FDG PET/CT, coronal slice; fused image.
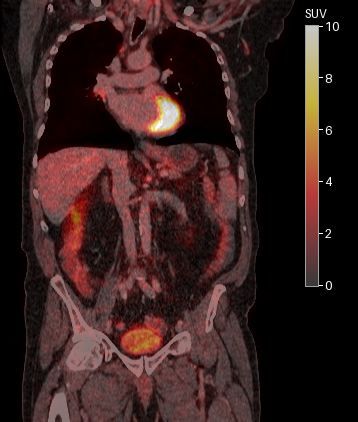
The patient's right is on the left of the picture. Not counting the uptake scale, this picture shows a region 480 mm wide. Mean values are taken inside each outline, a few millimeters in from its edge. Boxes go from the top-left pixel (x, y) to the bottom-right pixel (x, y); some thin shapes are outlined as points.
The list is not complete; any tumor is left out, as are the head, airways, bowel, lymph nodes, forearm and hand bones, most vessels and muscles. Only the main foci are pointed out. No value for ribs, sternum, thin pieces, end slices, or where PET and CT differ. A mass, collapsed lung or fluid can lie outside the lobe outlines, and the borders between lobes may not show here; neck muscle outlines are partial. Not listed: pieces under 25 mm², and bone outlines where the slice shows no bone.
The plane lies in the middle of the trunk.
Structures:
Bladder: (120, 328) to (159, 353); SUV up to 6.2 here
Liver: (37, 148) to (107, 224) and (124, 152) to (126, 162); mean SUV 2.2
Lower lobe of the left lung: (157, 94) to (238, 155); mean SUV 0.1, well below the liver
Lower lobe of the right lung: (37, 103) to (131, 158); mean SUV 0.3, well below the liver
Middle lobe of the right lung: (49, 79) to (103, 110); mean SUV 0.5, well below the liver
Upper lobe of the left lung: (153, 28) to (224, 115); mean SUV 0.4, well below the liver
Upper lobe of the right lung: (51, 21) to (121, 82); mean SUV 0.3, well below the liver
Pancreas: (167, 171) to (181, 179); mean SUV 1.5, below the liver
Spleen: (214, 148) to (236, 218); mean SUV 1.4, below the liver
Stomach with its contents: (146, 144) to (197, 172); mean SUV 1.5, below the liver
Left lobe of the thyroid: (148, 9) to (151, 25)
Right lobe of the thyroid: (127, 8) to (133, 23)
Heart muscle: (153, 101) to (181, 136); mean SUV 7.8, well above the liver
Left atrium: (110, 92) to (160, 130); mean SUV 2.0, similar to the liver
Left ventricle: (155, 109) to (167, 130)
Aorta: (139, 199) to (150, 252) and (127, 53) to (150, 68); mean SUV 1.6, below the liver
Left iliac artery: (152, 278) to (160, 292)
Left external iliac artery: (177, 319) to (182, 323)
Right iliac artery: (119, 283) to (126, 299)
Right external iliac artery: (106, 319) to (111, 325)
Left iliac vein: (139, 279) to (154, 297); mean SUV 1.4, below the liver
Left external iliac vein: (174, 323) to (181, 331)
Right common iliac vein: (124, 276) to (131, 292)
Right external iliac vein: (105, 324) to (111, 333)
IVC: (106, 150) to (134, 262); mean SUV 1.6, below the liver
Portal or splenic vein: (159, 171) to (167, 177)
Pulmonary artery: (103, 68) to (156, 87); mean SUV 1.6, below the liver
Right gluteus medius: (39, 296) to (58, 353); mean SUV 0.8
Left gluteus minimus: (216, 298) to (224, 325); mean SUV 0.7
Right gluteus minimus: (56, 296) to (69, 350); mean SUV 0.9
Left iliopsoas muscle: (183, 289) to (217, 367); mean SUV 0.9
Right iliopsoas muscle: (68, 274) to (117, 331) and (70, 375) to (83, 389); mean SUV 0.8
Left iliac bone, acetabulum and pubis: outline (184, 330) (189, 334) (189, 348) (180, 353) (166, 353) (150, 374) (147, 374) (145, 356) (146, 358) (147, 356) (153, 356) (176, 334); mean SUV 1.1
Left iliac bone: outline (218, 283) (223, 285) (224, 290) (217, 298) (211, 327) (208, 331) (205, 331) (207, 311) (212, 303) (215, 285); mean SUV 1.4
Right iliac bone, acetabulum and body of the pubic bone: outline (55, 274) (61, 276) (65, 290) (69, 294) (76, 310) (79, 311) (81, 318) (88, 326) (104, 334) (116, 350) (130, 360) (139, 360) (140, 358) (142, 370) (138, 376) (127, 368) (117, 353) (109, 359) (105, 359) (105, 353) (102, 349) (92, 342) (80, 342) (77, 344) (73, 340) (74, 332) (70, 311) (65, 300) (51, 284) (51, 278); mean SUV 1.2
Left clavicle: (184, 6) to (192, 14)
Right clavicle: (91, 0) to (100, 7)
Right femur: (66, 339) to (101, 370) and (48, 392) to (69, 421); mean SUV 0.9
Right ribs: (96, 17) to (104, 20) and (71, 24) to (83, 29) and (58, 36) to (64, 40) and (51, 47) to (56, 53) and (46, 60) to (51, 68) and (46, 75) to (50, 87) and (45, 99) to (48, 112) and (37, 124) to (43, 138) and (33, 154) to (36, 168) and (34, 189) to (36, 196) and (41, 221) to (47, 230)
Left ribs: (176, 23) to (187, 29) and (196, 32) to (204, 37) and (211, 43) to (217, 50) and (216, 56) to (222, 63) and (221, 71) to (227, 80) and (224, 88) to (229, 98) and (227, 111) to (233, 125) and (235, 137) to (239, 147) and (239, 167) to (242, 179) and (240, 195) to (243, 205)
A focus of increased uptake lies in the chest, right of the midline, next to the middle lobe of the right lung, at (96, 90) to (104, 97); SUV up to 4.0 here. A focus of increased uptake lies in the lower neck, left of the midline, at (148, 0) to (153, 5); SUV up to 3.3 here.
There is increased uptake outside the named organs at (72, 242) to (77, 248) (SUV up to 4.7 here). Uptake is also increased at (71, 206) to (81, 235) and (78, 204) to (80, 207) (highest among them: SUV up to 6.1 here).